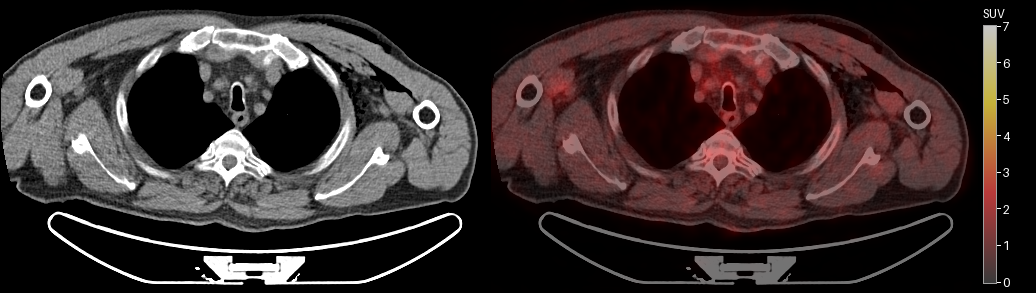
[18F]FDG PET/CT, axial view; CT on the left, PET fused with CT on the right.
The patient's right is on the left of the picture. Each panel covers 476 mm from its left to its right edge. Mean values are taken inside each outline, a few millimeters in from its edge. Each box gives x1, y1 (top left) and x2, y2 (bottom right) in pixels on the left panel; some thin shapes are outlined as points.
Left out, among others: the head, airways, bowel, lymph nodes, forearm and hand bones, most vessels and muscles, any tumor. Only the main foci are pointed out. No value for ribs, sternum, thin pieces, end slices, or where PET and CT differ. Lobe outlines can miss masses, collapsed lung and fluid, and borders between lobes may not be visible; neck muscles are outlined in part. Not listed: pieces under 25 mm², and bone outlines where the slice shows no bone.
Thoracic level.
Upper lobe of the left lung, x1=246 y1=71 x2=339 y2=168, mean SUV 0.4. The upper lobe of the right lung is at x1=129 y1=55 x2=228 y2=167, mean SUV 0.4. Left paraspinal muscles, x1=231 y1=175 x2=268 y2=202, mean SUV 0.8. The right paraspinal muscles are at x1=184 y1=171 x2=222 y2=201, mean SUV 0.9. Left clavicle: x1=265 y1=55 x2=270 y2=62. Left humerus x1=413 y1=100 x2=439 y2=129: mean SUV 0.4. Right humerus x1=25 y1=76 x2=50 y2=107: mean SUV 0.6. The left scapula is at outline 378,148 387,156 384,164 371,165 343,191 322,199 316,198 318,194 328,194 350,182 362,171. Right scapula at outline 80,135 86,138 92,151 109,172 119,179 123,179 124,176 130,183 134,183 133,187 129,188 117,182 89,153 78,154 73,148 73,141. Sternum: x1=211 y1=27 x2=272 y2=52. Vertebrae (parts of two levels): x1=215 y1=129 x2=248 y2=147 and outline 220,148 243,152 243,159 256,166 262,177 257,179 247,171 240,171 226,184 223,175 216,170 197,170 200,163 213,160. The right ribs are at x1=137 y1=51 x2=159 y2=70 and x1=117 y1=95 x2=128 y2=134 and x1=202 y1=144 x2=213 y2=159 and x1=143 y1=165 x2=160 y2=173. The left ribs are at x1=314 y1=55 x2=337 y2=85 and x1=291 y1=62 x2=304 y2=70 and outline 346,123 347,136 336,156 325,167 309,173 320,164 320,158 337,141 and x1=247 y1=148 x2=268 y2=173.